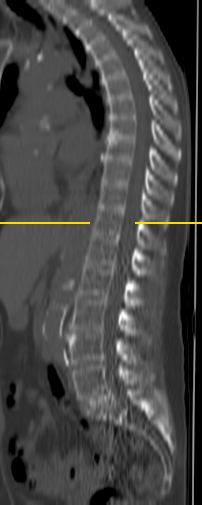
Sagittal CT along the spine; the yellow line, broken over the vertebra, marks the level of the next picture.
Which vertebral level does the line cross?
The line runs through the body of T12.
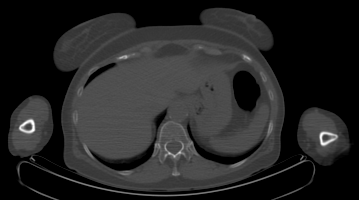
Axial CT, bone window.
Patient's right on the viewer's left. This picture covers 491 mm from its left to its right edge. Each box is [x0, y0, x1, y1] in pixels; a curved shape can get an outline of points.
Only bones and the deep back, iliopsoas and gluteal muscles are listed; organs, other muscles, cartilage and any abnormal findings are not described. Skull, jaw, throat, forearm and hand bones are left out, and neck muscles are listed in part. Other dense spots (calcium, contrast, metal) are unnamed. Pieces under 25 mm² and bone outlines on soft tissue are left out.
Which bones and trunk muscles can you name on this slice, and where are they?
| Structure | Location |
|---|---|
| part of T11 | [172, 167, 178, 175] |
| T12 vertebra | [159, 121, 191, 162] |
| left 7th rib | [243, 55, 250, 60] |
| left 8th rib | [260, 72, 266, 81] |
| left 9th rib | [268, 91, 273, 99] |
| left 10th rib | [267, 121, 272, 136] |
| left 11th rib | [230, 159, 246, 167] |
| left 12th rib | [189, 145, 198, 155] |
| right 7th rib | [88, 67, 97, 74] |
| right 8th rib | [77, 87, 82, 96] |
| right 9th rib | [73, 111, 76, 123] |
| right 10th rib | [83, 143, 93, 158] |
| right 11th rib | [117, 171, 131, 174] |
| right 12th rib | [152, 143, 159, 155] |
| left humerus | [319, 130, 337, 146] |
| right humerus | [19, 118, 35, 133] |
| left deep back muscles | [180, 160, 221, 178] |
| right deep back muscles | [134, 162, 170, 180] |